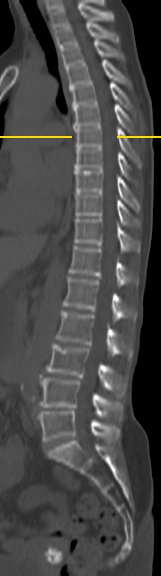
Sagittal CT along the spine; the yellow line, broken over the vertebra, marks the level of the next picture.
The line crosses the T7 vertebral body.
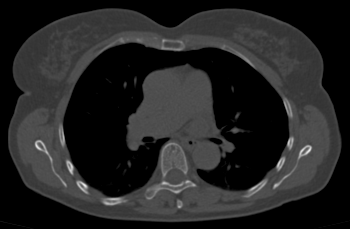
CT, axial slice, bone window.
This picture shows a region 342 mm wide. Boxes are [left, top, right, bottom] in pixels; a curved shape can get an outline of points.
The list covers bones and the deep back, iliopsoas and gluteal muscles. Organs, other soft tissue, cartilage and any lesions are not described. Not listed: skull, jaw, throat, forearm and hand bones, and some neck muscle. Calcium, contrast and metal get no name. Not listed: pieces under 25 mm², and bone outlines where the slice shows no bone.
Part of T6 at [177, 199, 181, 207]. T7 vertebra at [160, 142, 187, 177] and [145, 179, 196, 198]. The left 3rd rib is at [222, 45, 255, 67]. Left 4th rib: [284, 97, 292, 118]. Left 5th rib: [287, 137, 292, 149]. Left 6th rib at [276, 157, 284, 170]. Left 7th rib at [242, 179, 266, 197]. Right 3rd rib: [97, 37, 124, 53]. Right 4th rib at [59, 125, 64, 146]. Right 5th rib: [66, 161, 73, 175]. Right 6th rib: [77, 181, 89, 193]. Right 7th rib at [102, 198, 127, 204]. The sternum is at [159, 39, 183, 50]. Left scapula at [273, 145, 311, 188]. The right scapula is at [35, 140, 66, 185]. Left deep back muscles: [183, 190, 215, 206]. Right deep back muscles at [143, 191, 173, 209].